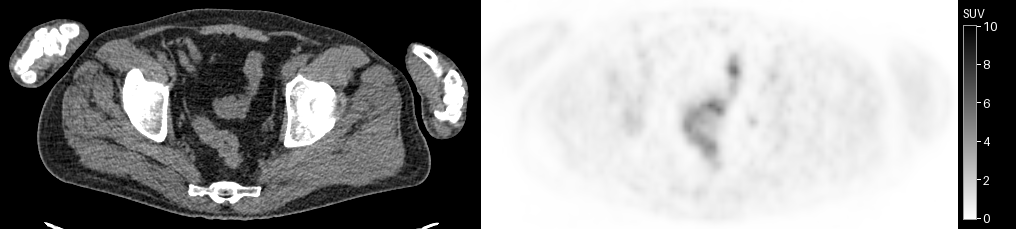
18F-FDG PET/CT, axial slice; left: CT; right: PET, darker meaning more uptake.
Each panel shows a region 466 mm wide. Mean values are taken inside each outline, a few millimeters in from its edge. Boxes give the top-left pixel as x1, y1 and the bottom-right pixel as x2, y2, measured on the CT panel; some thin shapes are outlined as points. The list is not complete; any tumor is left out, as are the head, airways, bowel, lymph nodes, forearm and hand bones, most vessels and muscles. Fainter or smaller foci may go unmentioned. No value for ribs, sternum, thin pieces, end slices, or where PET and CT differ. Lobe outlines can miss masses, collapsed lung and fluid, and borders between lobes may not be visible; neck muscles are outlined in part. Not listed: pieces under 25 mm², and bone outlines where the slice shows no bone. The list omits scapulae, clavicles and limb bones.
Pelvis.
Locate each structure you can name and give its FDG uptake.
Outlined structures:
- Left iliac artery: x1=295 y1=54 x2=308 y2=65
- Right iliac artery: x1=157 y1=53 x2=166 y2=62
- Left iliac vein: x1=281 y1=59 x2=297 y2=78
- Right iliac vein: x1=164 y1=60 x2=176 y2=76
- Left gluteus maximus: x1=261 y1=145 x2=400 y2=207; SUVmean 0.6
- Right gluteus maximus: outline 70,131 173,171 185,185 185,199 174,201 145,182 93,169 73,150 67,138; SUVmean 0.6
- Left gluteus medius: x1=338 y1=96 x2=396 y2=153; SUVmean 0.8
- Right gluteus medius: x1=64 y1=82 x2=116 y2=138; SUVmean 0.8
- Left gluteus minimus: outline 364,85 373,89 373,98 365,112 340,138 326,142; SUVmean 0.8
- Right gluteus minimus: outline 97,74 105,77 112,98 136,132 118,124 95,102 92,83; SUVmean 0.7
- Left iliopsoas: x1=301 y1=49 x2=356 y2=79; SUVmean 0.7
- Right iliopsoas: x1=109 y1=43 x2=165 y2=81; SUVmean 0.6
- Left hip bone: x1=285 y1=76 x2=335 y2=147; SUVmean 0.9
- Right hip bone: x1=122 y1=70 x2=168 y2=141; SUVmean 1.3
- Sacrum: x1=188 y1=182 x2=260 y2=203; SUVmean 0.9
There is also increased uptake at x1=225 y1=102 x2=240 y2=113, x1=249 y1=65 x2=256 y2=75 and x1=225 y1=144 x2=232 y2=148 (brightest of these: peak SUV 5.6 in this picture).